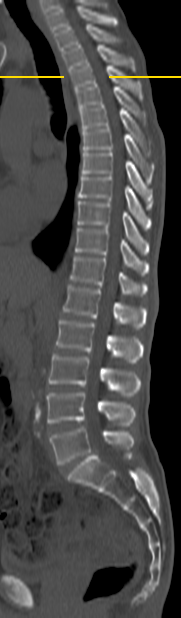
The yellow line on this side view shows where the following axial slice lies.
The slice is at T4.
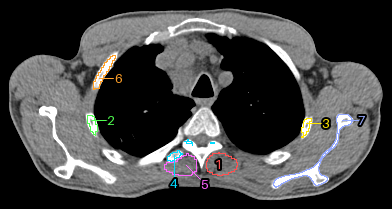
Transverse CT slice, soft-tissue window.
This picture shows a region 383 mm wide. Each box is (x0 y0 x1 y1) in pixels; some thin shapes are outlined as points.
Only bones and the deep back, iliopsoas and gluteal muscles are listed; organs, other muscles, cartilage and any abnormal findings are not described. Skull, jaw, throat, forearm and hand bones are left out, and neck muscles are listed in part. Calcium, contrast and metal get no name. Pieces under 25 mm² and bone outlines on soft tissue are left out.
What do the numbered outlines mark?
1: left paraspinal muscles
2: right rib 3
3: left rib 3
4: T5
5: right paraspinal muscles
6: right rib 2
7: left scapula
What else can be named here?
T4: (184 107 219 135) and outline 184,142 192,146 194,144 197,147 208,147 209,144 219,142 222,148 210,151 201,165 197,156 184,148
Left rib 2: (267 42 299 78)
Left rib 4: (266 152 288 163)
Right rib 1: (144 35 152 43)
Right rib 4: (104 150 123 163)
Right rib 5: outline 180,129 183,130 182,139 160,160 141,163 147,155 173,141 178,136
Sternum: (166 18 226 36)
Right scapula: outline 42,106 55,108 55,132 68,153 107,171 114,178 112,181 107,182 94,171 78,165 67,178 56,174 55,169 66,162 66,155 53,136 51,120 39,112